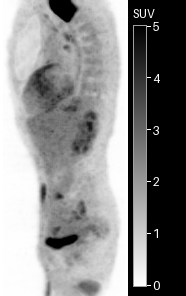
FDG PET of the trunk, maximum intensity projection, seen from the left side, from the shoulders to the upper thighs; darker means more uptake.
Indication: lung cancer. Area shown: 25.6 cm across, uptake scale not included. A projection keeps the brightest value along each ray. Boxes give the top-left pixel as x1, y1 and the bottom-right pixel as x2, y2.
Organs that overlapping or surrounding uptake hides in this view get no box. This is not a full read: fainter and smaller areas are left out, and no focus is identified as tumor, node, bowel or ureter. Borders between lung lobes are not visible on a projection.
The heart is at x1=22 y1=44 x2=78 y2=119, SUV up to 4.5 here. Bladder x1=42 y1=229 x2=80 y2=252: peak above the display maximum of SUV 5. Kidney region, x1=69 y1=109 x2=100 y2=162, SUV up to 4.7 here.
An area of increased uptake lies at the level of the chest, covering x1=48 y1=0 x2=78 y2=23; peak above the display maximum of SUV 5.